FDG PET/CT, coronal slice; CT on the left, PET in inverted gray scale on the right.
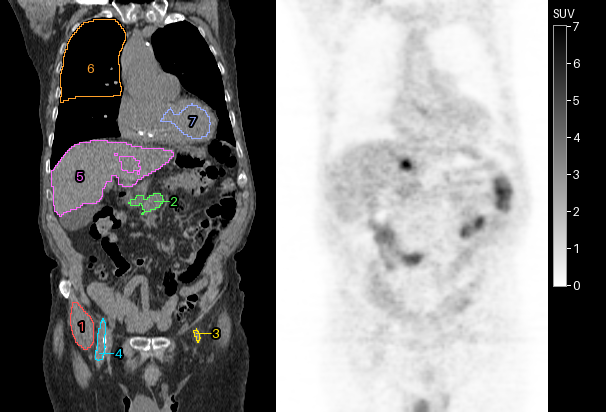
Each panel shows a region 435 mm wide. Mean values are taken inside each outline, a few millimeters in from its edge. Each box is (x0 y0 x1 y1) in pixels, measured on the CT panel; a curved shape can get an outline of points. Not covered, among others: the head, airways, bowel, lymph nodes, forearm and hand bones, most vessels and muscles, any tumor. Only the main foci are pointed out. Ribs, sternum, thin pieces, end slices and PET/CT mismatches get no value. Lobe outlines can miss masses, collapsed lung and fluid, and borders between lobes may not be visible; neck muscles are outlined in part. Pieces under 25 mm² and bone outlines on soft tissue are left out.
The plane lies in the middle of the trunk.
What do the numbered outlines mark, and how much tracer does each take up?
1: right iliopsoas, SUVmean about 0.7
2: pancreas, SUVmean about 1.3
3: left femoral artery
4: right external iliac or femoral artery, SUVmean about 1.0
5: liver, SUVmean about 1.6
6: right upper lobe, SUVmean about 0.2
7: left ventricle, SUVmean about 1.3
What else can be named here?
Gallbladder: (60 204 101 229); SUVmean about 1.2
Right lower lobe: (51 154 60 164)
Right middle lobe: (53 96 119 154); SUVmean about 0.3
Left upper lobe: outline 183,21 196,28 205,41 219,71 221,87 223,88 223,100 225,101 225,109 234,145 226,139 217,138 220,120 216,110 211,108 205,100 188,91 176,74 164,70 160,60 155,55 152,36 156,33 156,30 163,28 167,24; SUVmean about 0.2
Stomach: (175 152 207 168) and (138 182 146 188); SUVmean about 0.6
Myocardium: outline 180,97 196,97 206,103 212,110 217,123 211,138 207,141 182,143 171,138 161,128 159,122 170,122 183,135 191,139 201,139 210,132 210,116 205,109 197,104 191,102 178,113 174,113 171,105 175,99; SUVmean about 1.1
Right atrium: (117 99 153 143); SUVmean about 1.3
Right ventricle: (152 122 181 143); SUVmean about 1.2
Aorta: (128 45 165 115); SUVmean about 1.2
Right femoral vein: (105 330 111 353)
Portal and splenic vein: (106 182 111 188)
Pulmonary artery: (156 71 178 100); SUVmean about 1.2
Left pubic bone: (151 337 169 351); SUVmean about 1.0
Right pubic bone: (130 337 149 351); SUVmean about 1.2
Right ilium: (59 279 69 297); SUVmean about 0.7
Left clavicle: (152 0 166 18); SUVmean about 0.9
Right clavicle: (113 0 133 21); SUVmean about 0.9
Sternum: (147 9 157 20) and (131 13 135 20)
Right ribs: (96 9 111 18) and (72 24 78 31) and (60 43 66 51) and (56 64 61 72) and (55 88 60 96) and (53 107 57 119) and (48 133 52 145) and (46 161 49 171) and (46 189 52 198)
Left ribs: (164 13 184 23) and (198 28 204 36) and (210 47 215 53) and (218 62 223 72) and (224 92 229 100) and (229 112 234 126) and (236 142 242 156) and (238 172 246 179)
There is increased uptake outside the named organs at (219 180 233 207), (128 255 143 263), (199 217 206 227), (186 228 190 235) and (106 232 109 235) (highest among them: peak SUV 5.8 in this picture). Uptake is also increased at (124 159 135 169) (peak over SUV 7, where the scale ends).